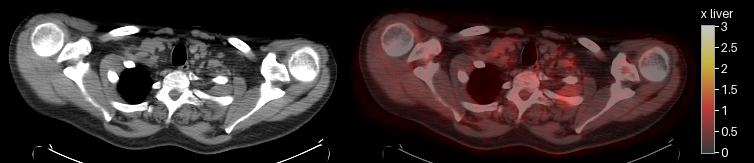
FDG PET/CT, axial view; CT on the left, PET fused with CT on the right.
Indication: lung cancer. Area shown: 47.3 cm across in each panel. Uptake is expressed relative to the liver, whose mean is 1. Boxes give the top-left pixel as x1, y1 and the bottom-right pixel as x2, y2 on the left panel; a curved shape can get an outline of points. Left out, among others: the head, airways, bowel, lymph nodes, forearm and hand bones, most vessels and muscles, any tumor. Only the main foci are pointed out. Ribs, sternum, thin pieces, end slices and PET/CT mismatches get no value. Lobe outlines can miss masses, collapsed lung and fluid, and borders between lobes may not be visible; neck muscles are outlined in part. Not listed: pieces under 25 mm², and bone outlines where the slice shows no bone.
Level of the thoracic inlet.
[{"structure": "upper lobe of the right lung", "location": "x1=120 y1=67 x2=151 y2=103", "uptake": "about 0.3 x liver"}, {"structure": "left lobe of the thyroid", "location": "x1=189 y1=45 x2=196 y2=52"}, {"structure": "left paraspinal muscles", "location": "x1=175 y1=105 x2=198 y2=125", "uptake": "about 0.4 x liver"}, {"structure": "right paraspinal muscles", "location": "x1=146 y1=102 x2=167 y2=123", "uptake": "about 0.4 x liver"}, {"structure": "left clavicle", "location": "x1=231 y1=39 x2=249 y2=52"}, {"structure": "right clavicle", "location": "x1=110 y1=27 x2=136 y2=36"}, {"structure": "left humerus", "location": "x1=291 y1=47 x2=318 y2=81", "uptake": "about 0.1 x liver"}, {"structure": "right humerus", "location": "x1=31 y1=22 x2=61 y2=56", "uptake": "about 0.2 x liver"}, {"structure": "left scapula", "location": "outline 270,53 288,53 290,60 301,75 300,80 284,94 269,102 253,119 228,131 231,125 259,101 262,64", "uptake": "about 0.3 x liver"}, {"structure": "right scapula", "location": "outline 62,29 88,41 90,53 88,69 84,77 86,89 88,94 109,114 108,120 80,97 74,84 53,63 50,54 61,36", "uptake": "about 0.4 x liver"}, {"structure": "vertebrae (parts of two levels)", "location": "x1=163 y1=71 x2=188 y2=87 and outline 164,85 172,87 167,93 172,101 176,101 186,89 200,103 198,105 182,103 168,118 168,107 156,97", "uptake": "about 0.6 x liver"}, {"structure": "right ribs", "location": "x1=124 y1=60 x2=134 y2=68 and x1=108 y1=71 x2=118 y2=83 and x1=154 y1=82 x2=161 y2=87 and x1=113 y1=102 x2=147 y2=111"}, {"structure": "left ribs", "location": "x1=213 y1=76 x2=227 y2=83 and outline 192,89 217,98 231,96 233,97 233,100 227,104 221,104 195,94"}]